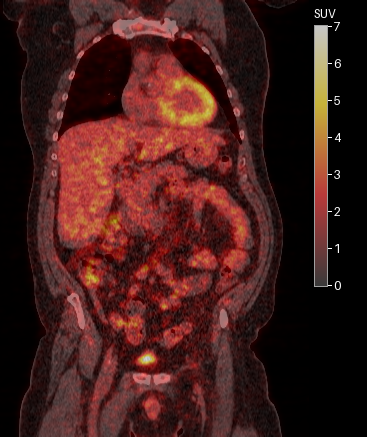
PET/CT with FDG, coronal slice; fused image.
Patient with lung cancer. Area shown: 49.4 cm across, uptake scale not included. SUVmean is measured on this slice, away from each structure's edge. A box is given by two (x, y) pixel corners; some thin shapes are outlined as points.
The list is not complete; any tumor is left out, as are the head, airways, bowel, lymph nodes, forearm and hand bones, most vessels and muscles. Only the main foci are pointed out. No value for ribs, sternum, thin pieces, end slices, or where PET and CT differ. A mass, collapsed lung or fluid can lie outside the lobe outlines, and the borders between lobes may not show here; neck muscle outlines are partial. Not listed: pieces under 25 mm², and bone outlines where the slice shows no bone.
The plane lies in the middle of the trunk.
Structures:
- Urinary bladder: (137, 351)-(154, 365); peak above SUV 7, the top of the scale
- Liver: (57, 120)-(203, 247); SUVmean 2.6
- Right lower lobe: outline (105, 114) (109, 114) (109, 117) (82, 121) (65, 128) (58, 138) (58, 133) (65, 118) (72, 118) (73, 116) (104, 116)
- Right middle lobe: (63, 79)-(126, 119); SUVmean 0.5
- Left upper lobe: outline (177, 39) (192, 41) (201, 49) (202, 53) (208, 56) (213, 64) (224, 86) (231, 112) (234, 114) (235, 128) (240, 142) (235, 133) (232, 132) (227, 114) (218, 99) (191, 74) (169, 46) (169, 43) (173, 43); SUVmean 0.6
- Right upper lobe: (69, 36)-(129, 91); SUVmean 0.6
- Pancreas: outline (162, 161) (170, 161) (172, 165) (184, 167) (190, 172) (182, 177) (173, 177) (162, 173) (159, 177) (154, 175) (148, 180) (153, 215) (151, 216) (149, 228) (144, 228) (142, 224) (138, 224) (130, 217) (127, 211) (127, 199) (138, 174) (150, 171); SUVmean 2.1
- Stomach: (185, 141)-(217, 168); SUVmean 2.2
- Myocardium: (159, 79)-(217, 127); SUVmean 3.7
- Right atrium: (120, 75)-(151, 123); SUVmean 1.8
- Left ventricle: (174, 86)-(212, 123); SUVmean 3.1
- Right ventricle: (149, 96)-(165, 125); SUVmean 2.2
- Aorta: (136, 56)-(156, 91)
- Right external iliac or femoral artery: outline (110, 345) (112, 347) (111, 357) (107, 362) (101, 382) (96, 383) (99, 371)
- Right femoral vein: (102, 356)-(115, 385); SUVmean 1.3
- Portal and splenic vein: (149, 176)-(159, 185) and (124, 146)-(134, 157)
- Junction of the right ventricular outflow tract and the main pulmonary artery: (157, 56)-(182, 89); SUVmean 2.4
- Right gluteus minimus: (68, 308)-(76, 333)
- Left iliopsoas: (209, 319)-(220, 352)
- Right iliopsoas: (79, 315)-(101, 378); SUVmean 1.1
- Left pubic bone near the pubic tubercle: (153, 373)-(170, 385); SUVmean 1.6
- Left ilium: (219, 308)-(227, 327)
- Right ilium: (66, 293)-(83, 329); SUVmean 1.5
- Right pubic bone near the pubic tubercle: (132, 373)-(149, 383); SUVmean 1.7
- Sternum: (129, 17)-(167, 37)
- Right ribs: (113, 21)-(121, 33) and (93, 38)-(99, 42) and (77, 51)-(82, 57) and (68, 71)-(73, 80) and (62, 94)-(67, 100) and (57, 113)-(62, 119) and (52, 133)-(57, 140) and (51, 154)-(55, 158) and (51, 169)-(55, 175)
- Left ribs: (174, 26)-(177, 31) and (183, 34)-(191, 38) and (202, 47)-(208, 53) and (216, 66)-(221, 74) and (227, 90)-(231, 97) and (233, 109)-(238, 115) and (239, 131)-(243, 138)
There is also increased uptake at (86, 274)-(97, 282) (peak SUV 5.1 in this picture), outside the named organs.